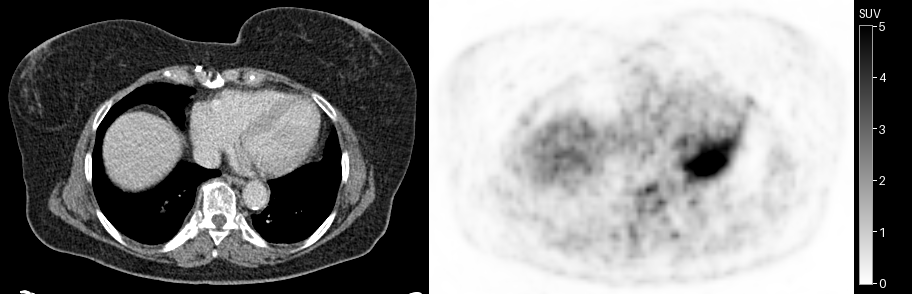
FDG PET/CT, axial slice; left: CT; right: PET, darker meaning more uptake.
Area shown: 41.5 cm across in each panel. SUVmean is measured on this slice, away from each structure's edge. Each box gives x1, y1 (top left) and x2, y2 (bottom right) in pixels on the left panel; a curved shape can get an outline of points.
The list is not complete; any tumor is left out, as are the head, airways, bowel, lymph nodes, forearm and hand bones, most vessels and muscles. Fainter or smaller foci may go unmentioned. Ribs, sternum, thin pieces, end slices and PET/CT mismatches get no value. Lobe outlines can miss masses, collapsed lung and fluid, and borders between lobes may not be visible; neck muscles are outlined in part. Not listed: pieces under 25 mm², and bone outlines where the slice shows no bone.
Level of the lung bases and upper abdomen.
Liver, x1=104 y1=112 x2=181 y2=189, SUVmean 2.2. Left lower lobe, x1=253 y1=162 x2=341 y2=243, SUVmean 0.7. Right lower lobe, outline 104,130 100,145 103,171 110,183 122,192 138,193 152,189 173,171 179,161 217,170 218,175 205,178 197,185 189,211 177,232 166,241 142,243 134,240 119,231 102,212 93,188 93,152 96,136, SUVmean 0.8. Right middle lobe at x1=98 y1=84 x2=192 y2=131. Left upper lobe: x1=319 y1=130 x2=340 y2=169. Myocardium outline 291,96 307,98 317,107 320,113 317,140 297,168 280,175 261,174 251,162 278,164 294,155 312,129 312,109 306,104 296,103 279,112 247,141 244,155 238,148 238,135 259,113: SUVmean 2.8. The right atrium is at x1=190 y1=107 x2=232 y2=157, SUVmean 1.6. Left ventricle x1=245 y1=104 x2=312 y2=164: SUVmean 2.6. Right ventricle x1=210 y1=89 x2=292 y2=137: SUVmean 1.4. The aorta is at x1=242 y1=181 x2=267 y2=209, SUVmean 1.5. Inferior vena cava at x1=193 y1=149 x2=220 y2=168. Left deep back muscles, x1=221 y1=236 x2=263 y2=261, SUVmean 0.8. The right deep back muscles are at x1=176 y1=233 x2=212 y2=260, SUVmean 1.1. Vertebrae (parts of two levels) x1=199 y1=182 x2=235 y2=228 and x1=210 y1=230 x2=227 y2=243: SUVmean 2.3. Right ribs: x1=93 y1=102 x2=110 y2=131 and x1=85 y1=155 x2=91 y2=181 and outline 199,211 202,216 191,229 189,237 174,248 164,250 164,247 184,229 and x1=98 y1=212 x2=126 y2=245. Left ribs: x1=313 y1=95 x2=335 y2=120 and x1=342 y1=153 x2=347 y2=182 and x1=299 y1=213 x2=334 y2=248 and x1=236 y1=215 x2=265 y2=246.